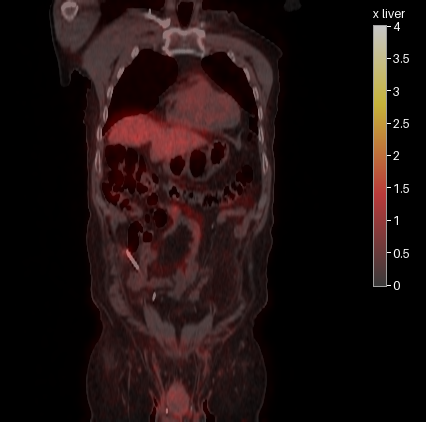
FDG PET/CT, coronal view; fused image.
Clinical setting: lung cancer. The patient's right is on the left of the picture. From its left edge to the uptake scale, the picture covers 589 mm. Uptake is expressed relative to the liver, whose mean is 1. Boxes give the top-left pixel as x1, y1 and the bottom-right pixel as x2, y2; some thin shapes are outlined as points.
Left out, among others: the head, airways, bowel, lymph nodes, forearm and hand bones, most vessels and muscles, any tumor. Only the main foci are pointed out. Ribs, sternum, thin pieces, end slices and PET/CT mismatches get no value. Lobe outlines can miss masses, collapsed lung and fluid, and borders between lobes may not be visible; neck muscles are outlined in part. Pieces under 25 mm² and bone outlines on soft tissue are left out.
The plane lies in the front part of the trunk.
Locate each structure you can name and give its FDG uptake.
[{"structure": "liver", "location": "x1=108 y1=116 x2=206 y2=162", "uptake": "here 1.0 times the whole liver's mean"}, {"structure": "right middle lobe", "location": "x1=104 y1=88 x2=163 y2=130", "uptake": "mean uptake 0.3 times the liver's"}, {"structure": "left upper lobe", "location": "outline 215,53 225,53 234,63 235,68 242,69 244,72 257,109 257,130 253,130 250,127 249,121 249,119 255,118 256,113 249,112 248,108 238,102 232,93 221,87 216,78 212,77 203,68 202,59 214,56", "uptake": "mean uptake 0.2 times the liver's"}, {"structure": "right upper lobe", "location": "x1=114 y1=50 x2=176 y2=90", "uptake": "mean uptake 0.2 times the liver's"}, {"structure": "stomach", "location": "x1=162 y1=141 x2=228 y2=180", "uptake": "mean uptake 0.3 times the liver's"}, {"structure": "myocardium", "location": "x1=207 y1=94 x2=240 y2=127"}, {"structure": "left ventricle", "location": "x1=216 y1=100 x2=235 y2=124", "uptake": "mean uptake 0.4 times the liver's"}, {"structure": "right ventricle", "location": "x1=169 y1=78 x2=218 y2=130", "uptake": "mean uptake 0.6 times the liver's"}, {"structure": "right clavicle", "location": "x1=160 y1=19 x2=169 y2=27 and x1=146 y1=13 x2=151 y2=18"}, {"structure": "right humerus", "location": "x1=62 y1=0 x2=77 y2=18"}, {"structure": "sternum", "location": "x1=163 y1=28 x2=204 y2=55"}, {"structure": "right ribs", "location": "x1=131 y1=47 x2=138 y2=58 and x1=117 y1=69 x2=123 y2=77 and x1=107 y1=88 x2=112 y2=96 and x1=103 y1=109 x2=107 y2=121 and x1=97 y1=128 x2=101 y2=140 and x1=95 y1=153 x2=99 y2=171"}, {"structure": "left ribs", "location": "x1=228 y1=53 x2=234 y2=62 and x1=244 y1=69 x2=248 y2=80 and x1=253 y1=88 x2=257 y2=99 and x1=258 y1=109 x2=261 y2=118 and x1=259 y1=128 x2=263 y2=140 and x1=262 y1=153 x2=267 y2=171"}]